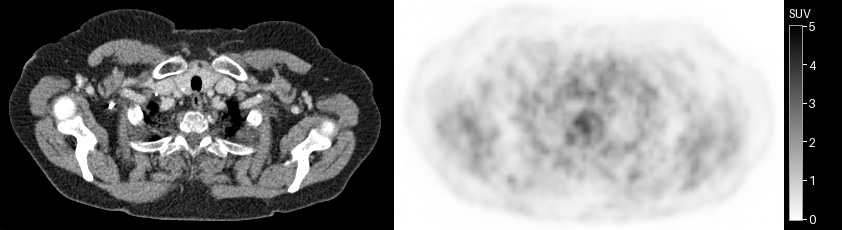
[18F]FDG PET/CT, axial slice; left: CT; right: PET, darker meaning more uptake.
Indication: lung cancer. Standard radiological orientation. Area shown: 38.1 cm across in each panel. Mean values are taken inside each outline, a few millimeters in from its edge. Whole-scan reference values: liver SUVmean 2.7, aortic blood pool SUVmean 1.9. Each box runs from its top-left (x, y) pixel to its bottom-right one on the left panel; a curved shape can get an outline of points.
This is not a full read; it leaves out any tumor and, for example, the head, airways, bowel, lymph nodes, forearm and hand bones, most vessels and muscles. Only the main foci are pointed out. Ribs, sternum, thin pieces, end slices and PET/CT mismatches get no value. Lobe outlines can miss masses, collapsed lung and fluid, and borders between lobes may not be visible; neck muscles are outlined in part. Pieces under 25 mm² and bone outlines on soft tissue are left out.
Level of the thoracic inlet.
| Structure | Location | Uptake |
|---|---|---|
| upper lobe of the left lung | (231, 106) to (237, 119) and (227, 127) to (233, 133) | - |
| left lobe of the thyroid | (194, 65) to (218, 91) | - |
| right lobe of the thyroid | (175, 66) to (193, 94) | - |
| left paraspinal muscles | (195, 154) to (223, 179) | mean SUV 1.2 |
| right paraspinal muscles | (158, 152) to (186, 176) | mean SUV 1.6 |
| left clavicle | (216, 57) to (248, 80) | mean SUV 1.5 |
| right clavicle | (150, 58) to (183, 78) | mean SUV 1.0 |
| left humerus | (314, 119) to (336, 140) | - |
| right humerus | (52, 95) to (79, 122) | - |
| left scapula | outline (312, 130) (328, 139) (330, 145) (308, 155) (308, 172) (298, 188) (290, 191) (297, 164) (294, 161) (288, 166) (284, 164) (292, 159) (291, 148) | mean SUV 1.7 |
| right scapula | (58, 117) to (98, 179) | mean SUV 1.9 |
| vertebrae (parts of two levels) | (180, 112) to (206, 131) and (161, 137) to (185, 156) and (201, 137) to (226, 156) | mean SUV 2.7 |
| right ribs | (129, 107) to (143, 123) and (131, 138) to (170, 151) | - |
| left ribs | (247, 112) to (260, 125) and (220, 141) to (253, 154) | - |